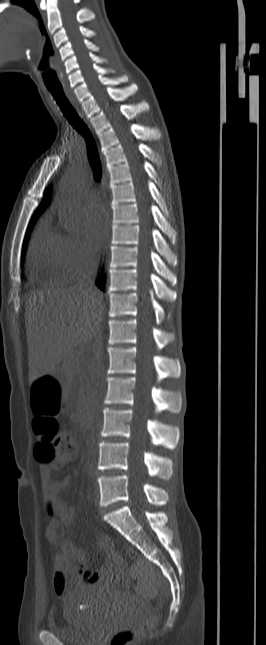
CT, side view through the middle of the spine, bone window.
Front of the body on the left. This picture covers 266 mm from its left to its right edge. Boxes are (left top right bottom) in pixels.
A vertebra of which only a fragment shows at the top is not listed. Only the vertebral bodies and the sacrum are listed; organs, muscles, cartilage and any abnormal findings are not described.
[{"structure": "C2", "location": "(47 0 61 34) (only partly shown)"}, {"structure": "C3", "location": "(54 31 66 42)"}, {"structure": "C4", "location": "(61 45 71 55)"}, {"structure": "C5", "location": "(67 59 76 67)"}, {"structure": "C6", "location": "(68 73 80 83)"}, {"structure": "C7", "location": "(74 84 88 98)"}, {"structure": "T1", "location": "(83 100 98 114)"}, {"structure": "T2", "location": "(92 115 108 130)"}, {"structure": "T3", "location": "(100 131 115 147)"}, {"structure": "T4", "location": "(105 148 123 163)"}, {"structure": "T5", "location": "(111 164 130 182)"}, {"structure": "T6", "location": "(112 183 133 201)"}, {"structure": "T7", "location": "(113 204 137 222)"}, {"structure": "T8", "location": "(113 228 138 243)"}, {"structure": "T9", "location": "(111 249 136 264)"}, {"structure": "T10", "location": "(111 270 136 290)"}, {"structure": "T11", "location": "(111 293 136 313)"}, {"structure": "T12", "location": "(109 321 135 343)"}, {"structure": "L1", "location": "(109 347 135 372)"}, {"structure": "L2", "location": "(107 378 134 402)"}, {"structure": "L3", "location": "(103 410 131 435)"}, {"structure": "L4", "location": "(98 443 127 468)"}, {"structure": "L5", "location": "(99 476 127 504)"}, {"structure": "sacrum and coccyx", "location": "(104 507 182 625)"}]